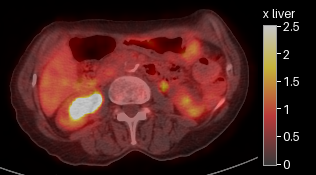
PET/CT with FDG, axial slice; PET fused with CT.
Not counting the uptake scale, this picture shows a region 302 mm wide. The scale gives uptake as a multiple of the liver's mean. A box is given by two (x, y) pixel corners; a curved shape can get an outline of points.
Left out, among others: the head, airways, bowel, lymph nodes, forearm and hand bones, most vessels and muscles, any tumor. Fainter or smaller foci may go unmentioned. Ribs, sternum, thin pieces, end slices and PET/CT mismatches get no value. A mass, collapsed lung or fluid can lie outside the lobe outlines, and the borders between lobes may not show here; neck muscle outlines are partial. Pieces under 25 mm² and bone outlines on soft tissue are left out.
Abdominal level.
The left kidney is at (172, 87)-(201, 114), about 1.1 x liver. Right kidney, (57, 93)-(88, 129), above the display maximum of 2.5 x liver. Liver, (40, 40)-(75, 115), mean uptake on this slice 1.0 times the whole liver's mean. The stomach with its contents is at (136, 37)-(198, 62), about 0.8 x liver. Aorta: (125, 60)-(138, 71). Left paraspinal muscles, (139, 118)-(183, 151), about 0.3 x liver. Right paraspinal muscles (82, 123)-(128, 154): about 0.4 x liver. Left psoas muscle: (152, 86)-(171, 111). Right psoas muscle at (92, 90)-(107, 116). The vertebra is at (109, 77)-(149, 104) and outline (122, 113) (129, 118) (133, 118) (139, 113) (144, 114) (144, 117) (138, 119) (135, 123) (135, 142) (133, 144) (131, 142) (132, 138) (129, 124) (125, 120) (118, 119) (118, 115), about 0.6 x liver. The left ribs are at (227, 68)-(231, 75) and (215, 99)-(224, 108).
Increased uptake in or close to the right kidney lies at (69, 93)-(101, 119); peak above the display maximum of 2.5 x liver.